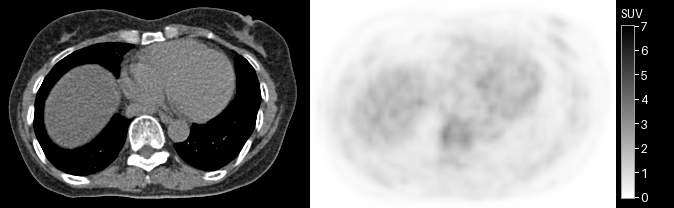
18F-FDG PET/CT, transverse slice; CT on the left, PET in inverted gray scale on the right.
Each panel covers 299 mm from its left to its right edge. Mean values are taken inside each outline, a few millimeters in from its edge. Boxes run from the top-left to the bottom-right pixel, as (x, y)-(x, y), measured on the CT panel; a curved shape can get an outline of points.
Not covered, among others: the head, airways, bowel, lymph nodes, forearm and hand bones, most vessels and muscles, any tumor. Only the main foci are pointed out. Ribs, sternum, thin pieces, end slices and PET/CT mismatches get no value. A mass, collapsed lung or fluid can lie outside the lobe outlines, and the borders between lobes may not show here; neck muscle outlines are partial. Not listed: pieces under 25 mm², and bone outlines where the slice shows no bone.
Level of the lung bases and upper abdomen.
[{"structure": "liver", "location": "(46, 65)-(118, 144)", "uptake": "SUVmean about 1.8"}, {"structure": "left lower lobe", "location": "(174, 93)-(261, 171)", "uptake": "SUVmean about 0.6"}, {"structure": "right lower lobe", "location": "(34, 114)-(127, 175) and outline (61, 62) (79, 64) (72, 64) (63, 73) (59, 73) (55, 80) (45, 88) (39, 104) (36, 104) (35, 98) (40, 87) (45, 83) (46, 76) (54, 65)", "uptake": "SUVmean about 0.7"}, {"structure": "right middle lobe", "location": "(62, 42)-(131, 69)", "uptake": "SUVmean about 0.4"}, {"structure": "left upper lobe", "location": "(234, 56)-(259, 95)"}, {"structure": "myocardium", "location": "outline (209, 50) (222, 53) (231, 62) (235, 70) (235, 87) (221, 112) (207, 120) (192, 120) (180, 107) (196, 113) (215, 107) (228, 87) (225, 64) (218, 57) (209, 57) (197, 64) (176, 88) (176, 101) (169, 94) (169, 82) (185, 62)", "uptake": "SUVmean about 1.8"}, {"structure": "right atrium", "location": "(120, 62)-(167, 106)", "uptake": "SUVmean about 1.2"}, {"structure": "left ventricle", "location": "(176, 58)-(227, 112)", "uptake": "SUVmean about 1.6"}, {"structure": "right ventricle", "location": "(140, 39)-(210, 86)", "uptake": "SUVmean about 1.3"}, {"structure": "aorta", "location": "(168, 121)-(190, 141)", "uptake": "SUVmean about 1.4"}, {"structure": "inferior vena cava", "location": "(128, 104)-(155, 114)"}, {"structure": "left deep back muscles", "location": "(154, 167)-(198, 186)", "uptake": "SUVmean about 0.6"}, {"structure": "right deep back muscles", "location": "(105, 167)-(144, 186)", "uptake": "SUVmean about 0.8"}, {"structure": "sternum", "location": "(142, 32)-(163, 43)"}, {"structure": "vertebra", "location": "(129, 117)-(163, 151) and (127, 154)-(166, 169)", "uptake": "SUVmean about 2.4"}, {"structure": "right ribs", "location": "(52, 48)-(71, 61) and (34, 78)-(42, 92) and (28, 107)-(33, 124) and (34, 141)-(45, 163) and (63, 175)-(88, 183)"}, {"structure": "left ribs", "location": "(245, 56)-(259, 69) and (260, 84)-(267, 101) and (256, 112)-(262, 131) and (236, 141)-(250, 164) and (203, 172)-(224, 179)"}]